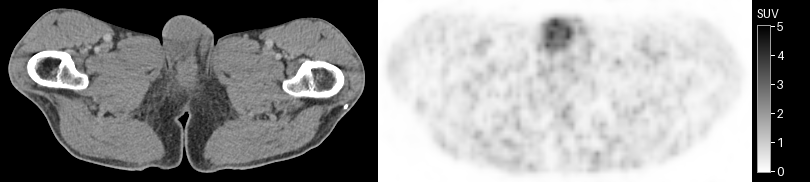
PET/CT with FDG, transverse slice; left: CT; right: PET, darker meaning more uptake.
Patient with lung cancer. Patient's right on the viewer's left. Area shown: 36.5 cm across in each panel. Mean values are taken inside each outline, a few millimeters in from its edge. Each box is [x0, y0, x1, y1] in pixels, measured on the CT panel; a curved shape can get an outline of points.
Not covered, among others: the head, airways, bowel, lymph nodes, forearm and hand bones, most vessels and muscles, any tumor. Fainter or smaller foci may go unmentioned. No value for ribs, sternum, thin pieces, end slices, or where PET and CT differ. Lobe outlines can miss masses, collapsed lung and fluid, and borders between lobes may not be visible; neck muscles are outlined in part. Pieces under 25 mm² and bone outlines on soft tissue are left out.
Upper thighs.
Left gluteus maximus, [209, 108, 322, 161], mean SUV 0.6. Right gluteus maximus, [55, 97, 159, 158], mean SUV 0.7. Left femur, [283, 61, 344, 97], mean SUV 0.4. Right femur [27, 51, 87, 89]: mean SUV 0.3.